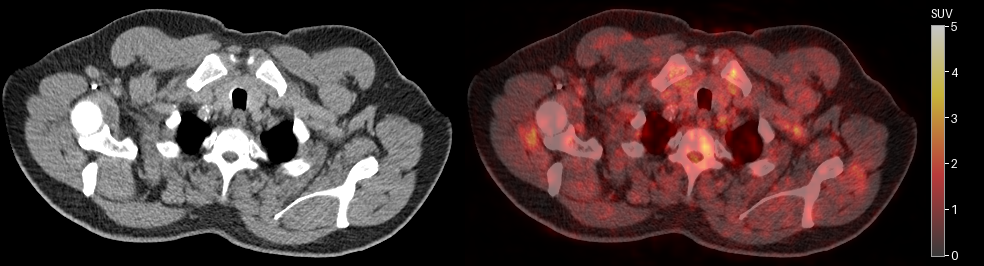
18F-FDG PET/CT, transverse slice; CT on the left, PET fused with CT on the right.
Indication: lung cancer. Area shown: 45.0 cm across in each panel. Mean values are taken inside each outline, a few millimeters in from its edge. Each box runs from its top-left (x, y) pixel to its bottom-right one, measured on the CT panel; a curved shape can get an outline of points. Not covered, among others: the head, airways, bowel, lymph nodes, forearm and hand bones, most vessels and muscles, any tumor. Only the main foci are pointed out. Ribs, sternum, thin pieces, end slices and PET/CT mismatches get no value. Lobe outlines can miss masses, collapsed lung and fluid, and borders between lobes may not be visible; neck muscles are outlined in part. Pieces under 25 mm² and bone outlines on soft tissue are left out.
Level of the thoracic inlet.
The upper lobe of the left lung is at (261, 123) to (294, 161). Upper lobe of the right lung: (178, 115) to (205, 150). Left lobe of the thyroid, (242, 77) to (265, 110), mean SUV 1.5. The right lobe of the thyroid is at (216, 77) to (241, 111), mean SUV 1.6. The left paraspinal muscles are at (232, 171) to (260, 203), mean SUV 1.0. Right paraspinal muscles, (191, 165) to (221, 196), mean SUV 1.0. Left clavicle, (256, 60) to (286, 94), mean SUV 1.9. Right clavicle, (187, 54) to (226, 90), mean SUV 1.6. Right humerus (72, 101) to (103, 134): mean SUV 0.9. Left scapula outline (371, 157) (377, 170) (356, 183) (345, 212) (346, 226) (336, 225) (339, 204) (331, 196) (323, 197) (317, 203) (304, 198) (275, 217) (308, 193) (339, 187) (358, 162): mean SUV 1.0. Right scapula outline (104, 123) (115, 140) (130, 140) (136, 151) (131, 158) (103, 159) (98, 166) (94, 190) (87, 195) (82, 174) (99, 156) (82, 147) (77, 135) (93, 133): mean SUV 1.0. Sternum at (247, 56) to (260, 64) and (226, 54) to (237, 62). Vertebra, outline (223, 132) (247, 138) (248, 157) (257, 165) (256, 168) (238, 168) (223, 193) (223, 172) (216, 162) (206, 161) (203, 157) (214, 150) (215, 141), mean SUV 1.7. The right ribs are at (166, 112) to (180, 128) and (205, 133) to (215, 146) and (157, 141) to (177, 156). The left ribs are at (294, 120) to (308, 142) and (251, 141) to (263, 156) and (283, 160) to (308, 174).